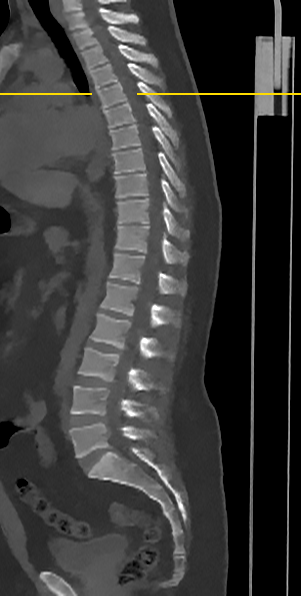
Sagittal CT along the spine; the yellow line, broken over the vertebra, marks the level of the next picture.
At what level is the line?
The line crosses the T5 vertebral body.
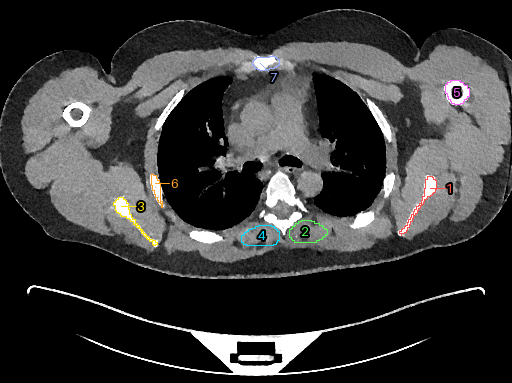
Transverse CT slice, soft-tissue window.
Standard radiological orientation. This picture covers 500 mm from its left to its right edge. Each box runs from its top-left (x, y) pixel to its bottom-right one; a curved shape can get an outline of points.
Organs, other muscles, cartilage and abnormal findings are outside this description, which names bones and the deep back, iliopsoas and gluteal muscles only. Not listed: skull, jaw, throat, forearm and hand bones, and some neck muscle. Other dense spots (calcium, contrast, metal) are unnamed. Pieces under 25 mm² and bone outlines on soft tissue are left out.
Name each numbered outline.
1: left scapula
2: left deep back muscles
3: right scapula
4: right deep back muscles
5: left humerus
6: right 4th rib
7: sternum
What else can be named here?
T5 vertebra: (265, 173) to (297, 207) and (265, 214) to (301, 235)
Left 3rd rib: (368, 100) to (390, 140)
Left 4th rib: (385, 174) to (394, 196)
Left 5th rib: (352, 212) to (373, 228)
Left 6th rib: (297, 200) to (305, 210)
Right 3rd rib: (155, 89) to (183, 128)
Right 5th rib: (189, 231) to (220, 242)
Right humerus: (63, 100) to (89, 126)